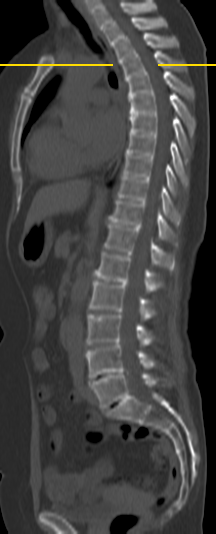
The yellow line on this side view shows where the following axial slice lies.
The slice is at T4.
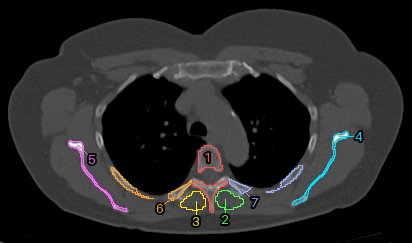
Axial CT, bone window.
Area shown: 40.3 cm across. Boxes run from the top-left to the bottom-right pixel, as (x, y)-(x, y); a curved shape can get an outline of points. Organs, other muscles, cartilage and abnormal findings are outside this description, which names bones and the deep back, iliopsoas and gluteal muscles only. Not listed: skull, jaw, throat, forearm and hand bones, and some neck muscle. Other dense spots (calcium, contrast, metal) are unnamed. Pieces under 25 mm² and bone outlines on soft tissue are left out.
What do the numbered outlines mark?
1: T4 vertebra
2: left deep back muscles
3: right deep back muscles
4: left scapula
5: right scapula
6: right 5th rib
7: left 5th rib
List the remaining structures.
Part of T5: (231, 188)-(240, 195) and (180, 191)-(188, 198) and (217, 178)-(225, 181)
Left 1st rib: (241, 62)-(259, 77)
Left 2nd rib: (277, 74)-(296, 93)
Left 3rd rib: (308, 107)-(316, 120)
Left 4th rib: (308, 134)-(316, 152)
Right 1st rib: (154, 71)-(160, 78)
Right 2nd rib: (117, 74)-(136, 92)
Right 3rd rib: (95, 105)-(105, 117)
Right 4th rib: (95, 133)-(103, 149)
Sternum: (178, 61)-(231, 79)